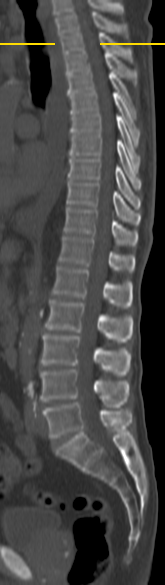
The yellow line on this side view shows where the following axial slice lies.
Level: T3.
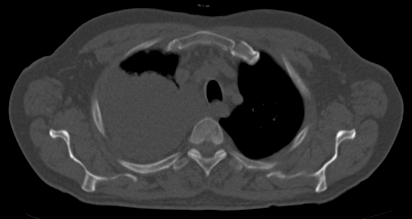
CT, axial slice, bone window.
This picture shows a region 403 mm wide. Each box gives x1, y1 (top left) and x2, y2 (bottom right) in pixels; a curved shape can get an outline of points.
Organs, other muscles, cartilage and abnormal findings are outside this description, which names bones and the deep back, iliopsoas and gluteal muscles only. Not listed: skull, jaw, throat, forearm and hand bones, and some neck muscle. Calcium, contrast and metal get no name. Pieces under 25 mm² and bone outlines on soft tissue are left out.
[{"structure": "T3 vertebra", "location": "x1=190 y1=117 x2=223 y2=144 and x1=188 y1=151 x2=226 y2=175"}, {"structure": "part of T4", "location": "x1=173 y1=159 x2=187 y2=168 and x1=230 y1=160 x2=242 y2=170"}, {"structure": "left 1st rib", "location": "x1=244 y1=43 x2=258 y2=64"}, {"structure": "left 2nd rib", "location": "x1=285 y1=62 x2=307 y2=96"}, {"structure": "left 3rd rib", "location": "x1=290 y1=128 x2=307 y2=150"}, {"structure": "left 4th rib", "location": "x1=227 y1=147 x2=275 y2=168"}, {"structure": "right 2nd rib", "location": "x1=125 y1=40 x2=157 y2=56"}, {"structure": "right 3rd rib", "location": "x1=93 y1=102 x2=104 y2=136"}, {"structure": "right 4th rib", "location": "outline 176,153 180,154 170,166 146,173 133,170 119,161 134,165 150,165"}, {"structure": "sternum", "location": "x1=173 y1=30 x2=236 y2=53"}, {"structure": "left scapula", "location": "outline 342,129 354,129 355,136 339,144 336,158 325,171 325,189 315,189 317,180 313,176 279,177 271,174 278,171 285,175 316,171 333,155 336,133"}, {"structure": "right scapula", "location": "outline 50,129 68,132 72,153 94,174 108,177 130,173 135,177 134,182 122,176 101,180 93,190 85,190 82,187 83,168 70,157 63,139 50,136"}, {"structure": "left deep back muscles", "location": "x1=213 y1=163 x2=243 y2=187"}, {"structure": "right deep back muscles", "location": "x1=168 y1=163 x2=201 y2=188"}]